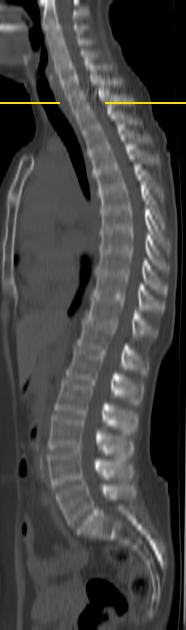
Sagittal CT along the spine; the yellow line, broken over the vertebra, marks the level of the next picture.
Level: T1.
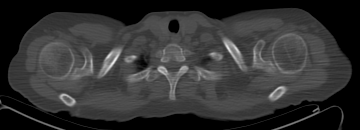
CT, axial slice, bone window.
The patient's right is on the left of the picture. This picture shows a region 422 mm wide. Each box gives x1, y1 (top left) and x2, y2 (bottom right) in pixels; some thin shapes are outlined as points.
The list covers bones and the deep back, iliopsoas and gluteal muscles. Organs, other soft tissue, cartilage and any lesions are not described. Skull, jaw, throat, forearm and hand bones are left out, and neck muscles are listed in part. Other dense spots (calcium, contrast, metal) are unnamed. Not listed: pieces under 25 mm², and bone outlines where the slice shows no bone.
[{"structure": "T1", "location": "x1=161 y1=44 x2=185 y2=61 and outline 185,67 187,71 178,78 175,84 174,99 170,99 169,92 171,87 168,79 158,70 165,69 173,73"}, {"structure": "part of T2", "location": "x1=146 y1=66 x2=165 y2=81 and x1=189 y1=70 x2=199 y2=80"}, {"structure": "left rib 1", "location": "x1=209 y1=52 x2=221 y2=60"}, {"structure": "left rib 2", "location": "x1=194 y1=66 x2=219 y2=79"}, {"structure": "right rib 1", "location": "x1=125 y1=56 x2=136 y2=62"}, {"structure": "right rib 2", "location": "x1=127 y1=66 x2=154 y2=81"}, {"structure": "left clavicle", "location": "outline 224,39 230,41 237,48 250,70 243,71 239,67 227,49"}, {"structure": "right clavicle", "location": "x1=95 y1=49 x2=120 y2=78"}, {"structure": "left humerus", "location": "x1=272 y1=33 x2=306 y2=75"}, {"structure": "right humerus", "location": "x1=39 y1=41 x2=75 y2=80"}, {"structure": "left scapula", "location": "x1=251 y1=41 x2=276 y2=73 and x1=269 y1=85 x2=288 y2=99"}, {"structure": "right scapula", "location": "x1=69 y1=50 x2=94 y2=79 and x1=58 y1=93 x2=74 y2=105"}, {"structure": "left paraspinal muscles", "location": "x1=178 y1=77 x2=196 y2=95"}, {"structure": "right paraspinal muscles", "location": "x1=149 y1=78 x2=167 y2=94"}]